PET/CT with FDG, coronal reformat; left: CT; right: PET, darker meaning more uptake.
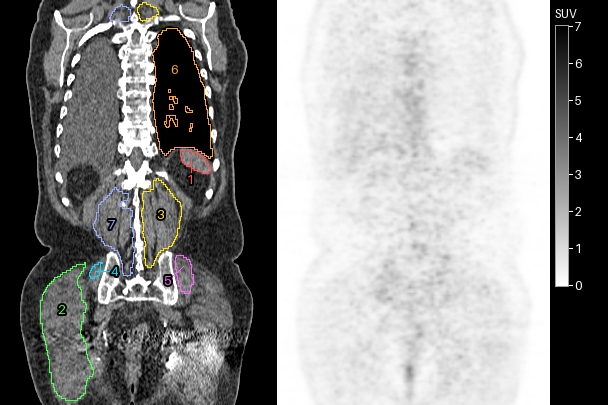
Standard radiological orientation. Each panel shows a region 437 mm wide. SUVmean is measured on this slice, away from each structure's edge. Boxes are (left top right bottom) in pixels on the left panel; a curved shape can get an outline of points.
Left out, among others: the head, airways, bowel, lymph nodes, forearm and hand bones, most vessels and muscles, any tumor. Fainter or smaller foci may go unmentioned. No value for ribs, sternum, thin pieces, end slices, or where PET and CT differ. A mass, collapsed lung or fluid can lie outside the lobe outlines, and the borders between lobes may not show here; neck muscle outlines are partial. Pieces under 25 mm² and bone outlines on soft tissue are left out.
The plane lies in the back part of the trunk.
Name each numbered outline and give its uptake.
1: spleen
2: right gluteus maximus, mean SUV 0.6
3: left paraspinal muscles, mean SUV 0.8
4: right gluteus medius
5: left gluteus medius, mean SUV 0.8
6: lower lobe of the left lung, mean SUV 0.5
7: right paraspinal muscles, mean SUV 0.7
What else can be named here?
Left gluteus maximus: (192 268 230 340) and (166 347 210 404); mean SUV 0.7
Left iliac bone: (158 251 176 303); mean SUV 1.2
Left ischium: (166 352 176 368)
Right iliac bone: (98 251 118 303); mean SUV 1.4
Sacrum: (107 274 166 303); mean SUV 1.1
Left scapula: outline 211,2 214,4 213,12 204,24 204,36 210,49 209,66 207,59 208,49 203,38 201,22 187,20 180,14 180,11 184,17 203,19
Right scapula: outline 55,11 59,13 63,25 70,30 86,26 90,21 90,15 92,15 91,21 85,29 79,29 74,33 71,31 68,36 68,44 63,56 61,85 59,81 60,64 67,42 67,34 62,26 58,25 54,16
Vertebrae (parts of 17 levels): (130 0 135 6) and (130 13 137 21) and (114 17 157 33) and (125 32 146 50) and (124 51 149 65) and (122 66 149 80) and (121 81 149 95) and (122 94 149 110) and (123 111 150 125) and (124 126 150 143) and (124 142 149 155) and (122 161 150 188) and (121 180 127 188) and (145 180 150 188) and (132 189 138 205) and (134 208 138 226) and (135 227 141 245) and (135 247 141 258) and (136 261 141 269); mean SUV 1.5
Right ribs: outline 107,22 110,22 109,27 99,33 94,33 93,35 88,36 79,46 82,37 85,36 89,30 98,24 106,24 and (112 34 120 42) and (71 54 79 66) and (68 75 73 85) and (65 92 70 100) and (60 107 66 117) and (56 124 61 136) and (118 142 122 153) and (54 144 59 156) and (56 172 61 183) and (62 199 67 205)
Left ribs: (168 17 177 20) and (184 30 193 38) and (146 32 155 42) and (194 51 200 59) and (200 69 205 78) and (205 86 210 96) and (209 107 212 119) and (151 127 154 132) and (211 129 215 141) and (151 142 156 155) and (213 159 218 171) and (206 189 212 198)